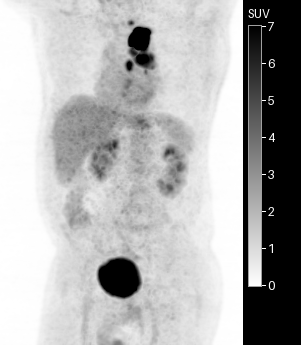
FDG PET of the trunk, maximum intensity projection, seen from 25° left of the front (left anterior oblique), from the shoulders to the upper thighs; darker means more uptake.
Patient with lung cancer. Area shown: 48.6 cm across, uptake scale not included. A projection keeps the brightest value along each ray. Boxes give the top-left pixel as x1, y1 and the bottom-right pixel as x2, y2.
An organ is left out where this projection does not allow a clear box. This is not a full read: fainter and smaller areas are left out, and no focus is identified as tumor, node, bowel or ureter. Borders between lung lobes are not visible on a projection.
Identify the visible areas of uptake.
Liver x1=49 y1=95 x2=138 y2=183: projected value about SUV 2.7. Spleen x1=151 y1=113 x2=196 y2=155: projected value about SUV 2.0. The right kidney is at x1=84 y1=131 x2=122 y2=186, peak SUV 6.1 in this picture. The left kidney is at x1=151 y1=137 x2=191 y2=200, peak SUV 5.7 in this picture.
Increased uptake in the chest, left of the midline covers x1=127 y1=25 x2=155 y2=70 (peak above SUV 7, the top of the scale). Focal uptake in the lower neck or upper chest, near the midline, at x1=127 y1=19 x2=135 y2=26: peak SUV 6.0 in this picture. There is a focus of increased uptake in the chest, left of the midline (peak SUV 4.5 in this picture), at x1=143 y1=69 x2=148 y2=75.
Further areas of uptake project over the abdomen or pelvis at x1=96 y1=257 x2=142 y2=299; peak above SUV 7, the top of the scale.